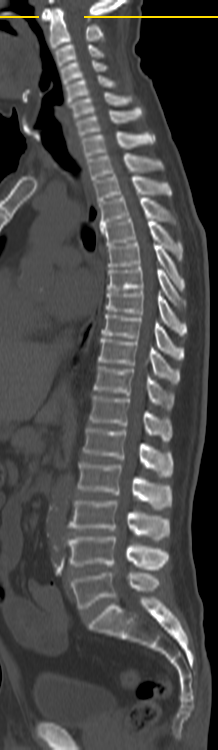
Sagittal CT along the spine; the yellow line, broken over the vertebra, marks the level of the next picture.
The slice is at C1, the atlas.
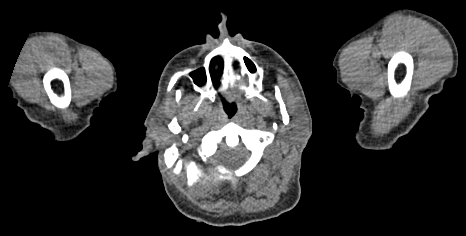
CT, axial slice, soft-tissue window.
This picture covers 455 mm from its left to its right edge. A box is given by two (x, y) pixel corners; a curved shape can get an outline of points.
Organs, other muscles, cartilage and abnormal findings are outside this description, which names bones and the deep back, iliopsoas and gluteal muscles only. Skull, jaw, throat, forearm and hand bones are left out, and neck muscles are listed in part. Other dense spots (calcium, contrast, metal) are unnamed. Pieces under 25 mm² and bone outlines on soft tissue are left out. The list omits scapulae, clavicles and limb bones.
On this slice:
- C1: outline (230, 123) (247, 131) (272, 134) (271, 142) (261, 149) (254, 167) (245, 173) (236, 174) (253, 152) (234, 131) (216, 140) (211, 154) (204, 154) (202, 138)
- Part of C2: (226, 132)-(237, 145)